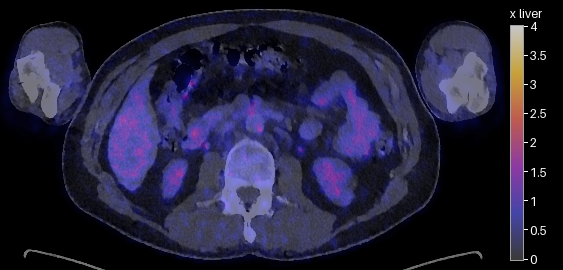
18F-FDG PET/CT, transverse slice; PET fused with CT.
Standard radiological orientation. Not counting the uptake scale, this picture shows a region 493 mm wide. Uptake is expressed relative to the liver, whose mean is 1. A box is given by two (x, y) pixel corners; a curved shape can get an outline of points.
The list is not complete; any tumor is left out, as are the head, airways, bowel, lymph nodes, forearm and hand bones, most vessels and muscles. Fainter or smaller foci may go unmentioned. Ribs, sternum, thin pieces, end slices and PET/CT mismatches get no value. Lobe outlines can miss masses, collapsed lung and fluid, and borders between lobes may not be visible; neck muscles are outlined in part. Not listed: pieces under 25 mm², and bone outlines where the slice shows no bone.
Abdomen.
Left kidney, (314, 158)-(355, 204), mean uptake 1.1 times the liver's. The right kidney is at (162, 159)-(186, 195), mean uptake 1.1 times the liver's. Liver (108, 69)-(158, 189): mean uptake on this slice 1.0 times the whole liver's mean. Pancreas at (204, 106)-(232, 121). Aorta (245, 113)-(264, 132): mean uptake 0.9 times the liver's. Inferior vena cava at (216, 121)-(232, 132). Left deep back muscles (258, 207)-(328, 247): mean uptake 0.2 times the liver's. The right deep back muscles are at (170, 208)-(240, 247), mean uptake 0.3 times the liver's. The left psoas is at (278, 154)-(300, 196), mean uptake 0.2 times the liver's. Right psoas, (199, 153)-(218, 190), mean uptake 0.2 times the liver's. Left humerus (440, 52)-(487, 112): mean uptake 0.2 times the liver's. Right humerus, (18, 50)-(60, 117), mean uptake 0.2 times the liver's. Vertebrae (parts of two levels) outline (243, 139) (258, 142) (272, 155) (273, 194) (292, 204) (274, 198) (270, 207) (272, 215) (268, 215) (257, 201) (259, 188) (240, 184) (235, 188) (238, 201) (232, 205) (229, 214) (224, 214) (223, 201) (197, 206) (197, 202) (207, 201) (224, 187) (228, 153) and (231, 204)-(244, 214) and (251, 204)-(262, 215) and (243, 215)-(255, 240): mean uptake 0.6 times the liver's.